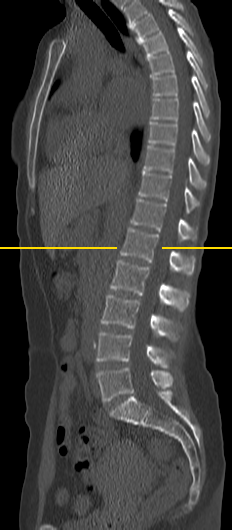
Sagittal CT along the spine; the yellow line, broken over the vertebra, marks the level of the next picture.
The line crosses the L1 vertebral body.
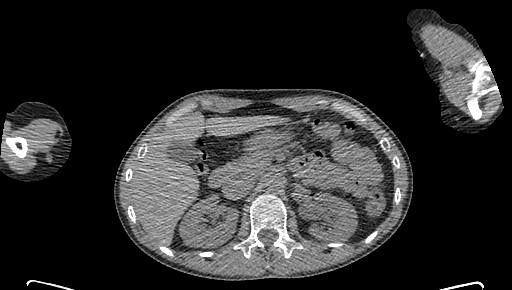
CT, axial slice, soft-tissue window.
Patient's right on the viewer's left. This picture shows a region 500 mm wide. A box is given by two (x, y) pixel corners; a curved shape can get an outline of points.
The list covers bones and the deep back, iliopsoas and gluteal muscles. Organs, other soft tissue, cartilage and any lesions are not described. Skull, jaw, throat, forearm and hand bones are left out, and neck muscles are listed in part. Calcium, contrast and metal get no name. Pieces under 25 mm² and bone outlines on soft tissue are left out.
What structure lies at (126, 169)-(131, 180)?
Right rib 9.
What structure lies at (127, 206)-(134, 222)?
Right rib 10.
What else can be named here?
Left rib 11: (366, 232)-(376, 242)
Right rib 8: (138, 144)-(146, 157)
L1: (234, 195)-(302, 257)
Left humerus: (467, 64)-(496, 119)
Right humerus: (6, 137)-(27, 157)
Left rib 9: (392, 156)-(399, 166)
Right rib 12: (200, 252)-(211, 255)
Left psoas muscle: (291, 216)-(294, 229)
Left rib 12: (329, 244)-(340, 246)
Left rib 10: (395, 189)-(399, 202)
Right paraspinal muscles: (198, 253)-(263, 274)
Right psoas muscle: (241, 219)-(245, 232)
Left rib 8: (380, 138)-(388, 149)
Right rib 11: (160, 247)-(171, 255)
Left paraspinal muscles: (274, 247)-(339, 274)